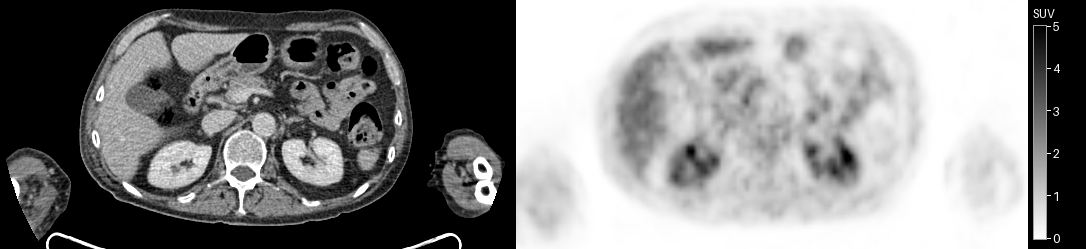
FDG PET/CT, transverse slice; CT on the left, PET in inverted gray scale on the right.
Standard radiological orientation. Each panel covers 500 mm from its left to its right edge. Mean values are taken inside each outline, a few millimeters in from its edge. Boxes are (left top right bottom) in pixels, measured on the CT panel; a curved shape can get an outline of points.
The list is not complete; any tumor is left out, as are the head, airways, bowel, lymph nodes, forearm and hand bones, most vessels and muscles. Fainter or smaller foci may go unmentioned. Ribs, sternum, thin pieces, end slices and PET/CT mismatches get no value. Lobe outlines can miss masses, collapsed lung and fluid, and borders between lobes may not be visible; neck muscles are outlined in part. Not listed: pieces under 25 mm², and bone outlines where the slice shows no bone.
Abdominal level.
Anatomy and uptake:
- Left adrenal gland: (284 117 302 124)
- Gallbladder: (124 85 166 113); SUVmean 2.3, similar to the liver
- Left kidney: (281 137 344 185); SUVmean 3.1, above the liver
- Right kidney: (147 140 211 188); SUVmean 2.9, above the liver
- Liver: (97 31 170 179) and (172 32 247 70); SUVmean 2.2
- Pancreas: (226 75 265 101); SUVmean 2.0, similar to the liver
- Spleen: (358 149 377 168)
- Stomach: (197 32 273 84) and (281 35 322 68); SUVmean 0.9, below the liver
- Aorta: (252 112 274 136); SUVmean 1.7, below the liver
- Inferior vena cava: (201 109 236 133); SUVmean 1.8, below the liver
- Portal and splenic vein: (232 88 271 102)
- Left deep back muscles: (246 189 302 216); SUVmean 1.1
- Right deep back muscles: (188 189 234 213); SUVmean 0.8
- Left psoas: (268 157 273 173)
- Vertebra: (221 131 265 213); SUVmean 1.6
- Right ribs: (97 86 103 99) and (92 131 99 145) and (123 182 140 195) and (178 193 194 201)
- Left ribs: (395 111 400 124) and (389 146 394 161) and (354 183 368 196) and (303 199 315 204)
Increased uptake in or close to the left kidney lies at (325 148 336 165); peak above SUV 5, the top of the scale. On PET there is increased uptake at (171 147 178 158), in or next to the right kidney (peak above SUV 5, the top of the scale).